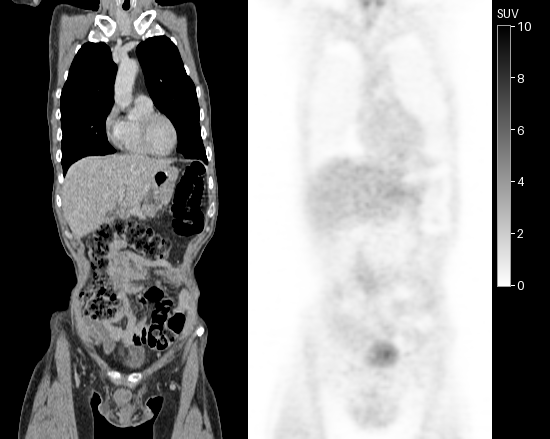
FDG PET/CT, coronal slice; left: CT; right: PET, darker meaning more uptake.
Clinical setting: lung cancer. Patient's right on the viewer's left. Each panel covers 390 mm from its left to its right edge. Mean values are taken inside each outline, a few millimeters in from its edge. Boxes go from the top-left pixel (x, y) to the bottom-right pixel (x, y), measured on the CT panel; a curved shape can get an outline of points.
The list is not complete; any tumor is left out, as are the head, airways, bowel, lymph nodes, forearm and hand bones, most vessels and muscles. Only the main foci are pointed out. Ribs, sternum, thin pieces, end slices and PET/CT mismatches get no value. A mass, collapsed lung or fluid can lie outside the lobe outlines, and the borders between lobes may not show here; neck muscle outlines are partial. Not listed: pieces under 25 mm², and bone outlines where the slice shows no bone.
The plane lies in the front part of the trunk.
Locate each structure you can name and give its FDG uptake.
On this slice:
Urinary bladder: (127, 347) to (144, 365); peak SUV 5.5 in this picture
Gallbladder: (104, 212) to (111, 220)
Liver: (62, 154) to (170, 237); SUVmean 2.0
Left lower lobe: (188, 150) to (205, 160)
Right lower lobe: (63, 169) to (67, 173)
Right middle lobe: (61, 111) to (114, 168); SUVmean 0.3, well below the liver
Left upper lobe: (136, 36) to (203, 157); SUVmean 0.3, well below the liver
Right upper lobe: (61, 43) to (116, 117); SUVmean 0.3, well below the liver
Pancreas: (135, 203) to (158, 217); SUVmean 1.6, below the liver
Stomach: (145, 165) to (177, 203); SUVmean 1.6, below the liver
Right thyroid lobe: (117, 9) to (123, 18)
Myocardium: (142, 113) to (177, 155); SUVmean 1.5, below the liver
Right atrium: (104, 107) to (121, 143); SUVmean 1.0, below the liver
Left ventricle: (150, 120) to (172, 151); SUVmean 1.6, below the liver
Right ventricle: (119, 105) to (153, 155); SUVmean 1.5, below the liver
Aorta: (115, 60) to (137, 106); SUVmean 1.4, below the liver
Portal and splenic vein: (131, 208) to (142, 217) and (118, 191) to (123, 202)
Pulmonary artery: (134, 96) to (152, 106); SUVmean 1.4, below the liver
Left iliopsoas: (185, 345) to (189, 354)
Left pubic bone near the pubic tubercle: (129, 373) to (139, 382)
Left ilium: (197, 328) to (202, 335)
Right pubic bone near the pubic tubercle: (110, 371) to (118, 378)
Left clavicle: (134, 9) to (155, 35); SUVmean 0.9
Right clavicle: (95, 15) to (115, 37); SUVmean 1.1
Right ribs: (89, 32) to (94, 40) and (75, 45) to (80, 53) and (65, 71) to (67, 80) and (56, 90) to (60, 97) and (56, 111) to (60, 119) and (57, 129) to (61, 140) and (56, 150) to (61, 160) and (59, 174) to (62, 181) and (57, 195) to (60, 205)
Left ribs: (150, 26) to (163, 37) and (171, 38) to (175, 44) and (184, 66) to (187, 74) and (196, 88) to (199, 97) and (199, 109) to (203, 119) and (201, 128) to (205, 140) and (206, 146) to (210, 160) and (209, 176) to (212, 188) and (208, 203) to (213, 215)
There is a focus of increased uptake in the lower neck, near the midline, next to the right thyroid lobe (peak SUV 4.1 in this picture), at (113, 0) to (123, 7). Focal uptake in the lower neck, near the midline, at (125, 0) to (134, 7): peak SUV 3.7 in this picture.